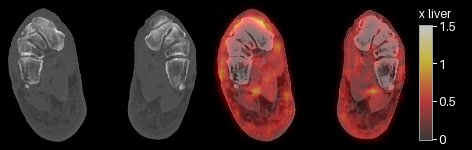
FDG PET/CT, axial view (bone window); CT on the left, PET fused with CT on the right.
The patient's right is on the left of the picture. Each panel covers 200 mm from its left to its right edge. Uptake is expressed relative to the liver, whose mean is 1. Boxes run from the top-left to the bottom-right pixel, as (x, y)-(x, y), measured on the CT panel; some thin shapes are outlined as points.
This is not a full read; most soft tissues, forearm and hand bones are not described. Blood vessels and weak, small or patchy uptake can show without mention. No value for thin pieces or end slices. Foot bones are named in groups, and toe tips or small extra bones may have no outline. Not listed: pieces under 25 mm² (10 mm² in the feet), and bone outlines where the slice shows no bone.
The slice passes through the ankles or feet.
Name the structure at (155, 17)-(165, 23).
Left metatarsal bones.
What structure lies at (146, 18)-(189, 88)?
Left tarsal bones, mean uptake 0.2 times the liver's.
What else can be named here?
Right tarsal bones: (18, 17)-(63, 86); mean uptake 0.2 times the liver's